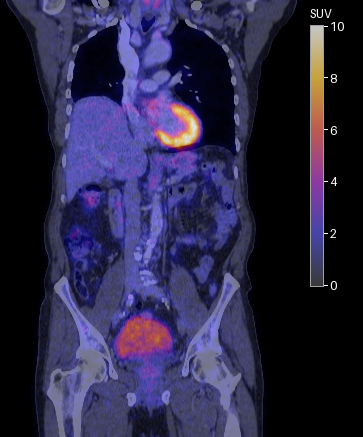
FDG PET/CT, coronal reformat; fused image.
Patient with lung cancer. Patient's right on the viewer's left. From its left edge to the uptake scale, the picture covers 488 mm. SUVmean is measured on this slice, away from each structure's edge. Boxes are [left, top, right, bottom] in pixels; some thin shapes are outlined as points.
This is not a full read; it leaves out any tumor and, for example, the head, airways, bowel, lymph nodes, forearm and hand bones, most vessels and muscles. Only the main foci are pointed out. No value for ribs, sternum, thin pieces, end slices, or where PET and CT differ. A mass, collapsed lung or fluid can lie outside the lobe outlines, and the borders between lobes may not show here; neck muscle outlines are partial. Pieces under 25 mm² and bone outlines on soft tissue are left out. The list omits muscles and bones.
The plane lies in the middle of the trunk.
Structures:
Bladder: [114, 324, 171, 357]; SUV up to 7.0 here
Gallbladder: [97, 180, 104, 185]
Liver: [66, 98, 147, 200] and [107, 173, 112, 177]; mean SUV 2.1
Lower lobe of the left lung: outline 213,126 220,129 228,129 229,131 233,129 234,153 232,153 231,149 216,143 205,143 184,151 169,151 171,148 182,148 183,146 200,143 203,138 203,131 207,133; mean SUV 0.3, well below the liver
Middle lobe of the right lung: [72, 83, 79, 100] and [107, 92, 121, 102]
Upper lobe of the left lung: [167, 23, 233, 132]; mean SUV 0.4, well below the liver
Upper lobe of the right lung: [72, 26, 123, 98]; mean SUV 0.4, well below the liver
Pancreas: [175, 167, 196, 181]; mean SUV 2.1, similar to the liver
Stomach with its contents: [160, 152, 196, 168]; mean SUV 2.7, above the liver
Left lobe of the thyroid: [156, 6, 168, 25]; mean SUV 1.4, below the liver
Right lobe of the thyroid: [130, 0, 140, 27]; mean SUV 1.4, below the liver
Heart muscle: outline 176,103 184,103 193,109 198,114 202,124 202,132 198,140 182,147 164,145 159,138 159,135 162,135 167,141 184,141 194,132 192,118 187,113 175,108; mean SUV 6.8, well above the liver
Left atrium: [150, 96, 174, 132]; mean SUV 2.7, above the liver
Right atrium: [121, 101, 152, 140]; mean SUV 2.0, similar to the liver
Left ventricle: [161, 109, 193, 140]; mean SUV 4.6, well above the liver
Aorta: [144, 195, 162, 262] and [143, 41, 169, 67]; mean SUV 1.8, similar to the liver
Right iliac artery: [126, 294, 132, 305] and [119, 311, 123, 316]
Left iliac vein: [134, 279, 162, 295] and [177, 319, 184, 333]; mean SUV 1.6, below the liver
Right common iliac vein: [124, 278, 135, 293]; mean SUV 1.8, similar to the liver
Right iliac vein: [112, 311, 118, 323]
IVC: [123, 174, 140, 275] and [131, 137, 147, 153]; mean SUV 1.5, below the liver
Portal or splenic vein: [97, 158, 112, 170] and [169, 176, 175, 183]
Pulmonary artery: [139, 71, 168, 91]; mean SUV 1.7, below the liver
On PET there is increased uptake at [117, 315, 170, 357], in or next to the bladder (SUV up to 7.0 here).
A focus of increased uptake lies in the lower neck, near the midline, at [142, 0, 149, 5]; SUV up to 4.6 here. A focus of increased uptake lies in the lower neck, near the midline, next to the left lobe of the thyroid, at [152, 0, 159, 8]; SUV up to 4.2 here.